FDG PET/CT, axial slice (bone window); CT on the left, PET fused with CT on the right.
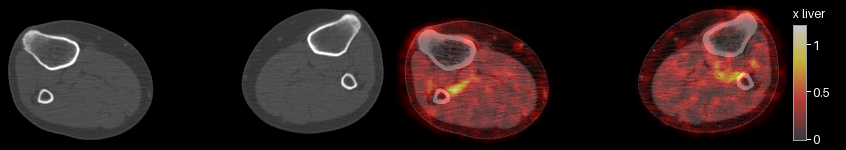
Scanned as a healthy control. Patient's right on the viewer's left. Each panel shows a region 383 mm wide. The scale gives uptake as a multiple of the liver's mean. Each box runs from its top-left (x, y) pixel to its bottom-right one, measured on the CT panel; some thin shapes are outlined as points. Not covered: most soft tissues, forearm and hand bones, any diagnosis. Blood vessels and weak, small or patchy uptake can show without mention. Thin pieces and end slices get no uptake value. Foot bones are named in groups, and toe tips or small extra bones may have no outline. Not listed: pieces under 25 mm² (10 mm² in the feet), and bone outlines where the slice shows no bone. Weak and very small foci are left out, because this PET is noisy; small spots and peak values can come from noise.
The slice passes through the lower legs.
Left fibula at (341, 72) to (357, 89). Right fibula: (37, 88) to (53, 104). The left tibia is at (307, 13) to (360, 57), mean uptake 0.1 times the liver's. Right tibia, (22, 29) to (79, 70), mean uptake 0.1 times the liver's.